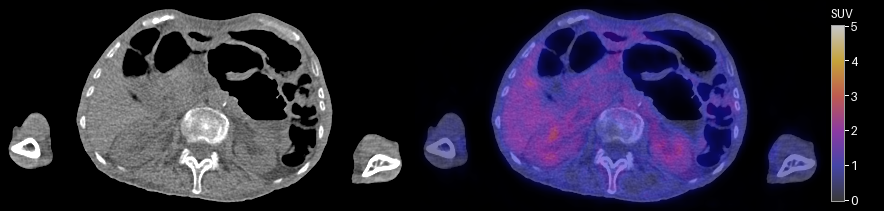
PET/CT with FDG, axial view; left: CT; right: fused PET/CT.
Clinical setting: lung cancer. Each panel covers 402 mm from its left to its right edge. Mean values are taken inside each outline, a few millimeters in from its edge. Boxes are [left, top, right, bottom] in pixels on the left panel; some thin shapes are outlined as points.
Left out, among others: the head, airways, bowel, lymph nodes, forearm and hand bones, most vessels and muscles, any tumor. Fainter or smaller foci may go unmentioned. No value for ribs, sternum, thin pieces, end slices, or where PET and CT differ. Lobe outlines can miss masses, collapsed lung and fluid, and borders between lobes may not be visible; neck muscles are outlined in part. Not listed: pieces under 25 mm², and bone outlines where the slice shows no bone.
The slice passes through the abdomen.
| Structure | Location | Uptake |
|---|---|---|
| left kidney | [256, 137, 275, 165] and [239, 148, 245, 155] | SUVmean 1.8 |
| right kidney | [112, 122, 152, 164] | SUVmean 2.0 |
| liver | [87, 60, 149, 153] | SUVmean 1.7 |
| pancreas | [163, 68, 194, 95] | SUVmean 1.4 |
| stomach | [276, 39, 302, 76] and [193, 40, 206, 44] | SUVmean 0.3 |
| aorta | [207, 89, 228, 107] | SUVmean 1.4 |
| inferior vena cava | [173, 93, 192, 108] | SUVmean 1.4 |
| left deep back muscles | [204, 168, 255, 198] | SUVmean 0.7 |
| right deep back muscles | [141, 163, 189, 190] | SUVmean 0.8 |
| left humerus | [363, 154, 399, 176] | SUVmean 0.8 |
| right humerus | [12, 138, 39, 158] | SUVmean 0.7 |
| vertebrae (parts of two levels) | [184, 108, 228, 142] and [179, 148, 188, 162] and [212, 153, 218, 169] and [186, 157, 211, 193] | SUVmean 1.2 |
| right ribs | [107, 48, 115, 56] and [93, 69, 100, 76] and [87, 86, 92, 95] and [81, 116, 85, 125] and [96, 153, 105, 162] | - |
| left ribs | [312, 62, 317, 73] and [318, 88, 323, 97] and [320, 100, 323, 108] and [320, 126, 323, 136] and [298, 163, 308, 173] | - |